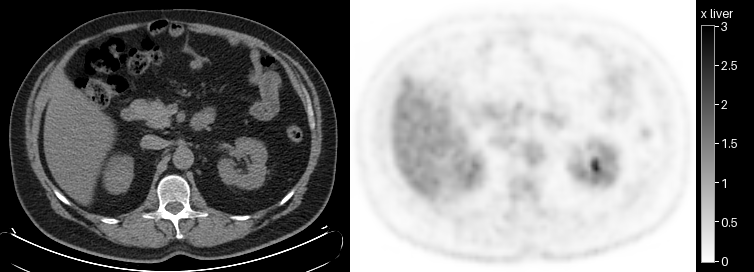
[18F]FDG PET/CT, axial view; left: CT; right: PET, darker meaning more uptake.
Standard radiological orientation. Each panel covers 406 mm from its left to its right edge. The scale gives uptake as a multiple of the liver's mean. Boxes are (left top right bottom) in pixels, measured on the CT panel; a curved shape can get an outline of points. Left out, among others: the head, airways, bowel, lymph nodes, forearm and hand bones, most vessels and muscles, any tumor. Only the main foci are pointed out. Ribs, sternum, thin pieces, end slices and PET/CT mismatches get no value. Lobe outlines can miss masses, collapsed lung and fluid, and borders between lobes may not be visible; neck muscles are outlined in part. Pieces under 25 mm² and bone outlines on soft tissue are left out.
Abdominal level.
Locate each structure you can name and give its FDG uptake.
The left kidney is at (218 136 267 189), about 1.0 x liver. Right kidney (104 156 132 194): about 1.1 x liver. Liver (44 70 114 205): here 1.0 times the whole liver's mean. The pancreas is at (145 101 169 128), about 0.6 x liver. The aorta is at (173 147 194 169), about 0.8 x liver. IVC (141 134 164 148): about 0.7 x liver. The left paraspinal muscles are at (182 216 242 244), about 0.2 x liver. Right paraspinal muscles, (106 221 171 245), about 0.3 x liver. Right psoas muscle at (147 194 153 205). Vertebra outline 168,176 182,178 188,186 189,208 206,214 192,218 180,217 176,223 181,235 179,238 176,227 169,218 143,216 158,210 158,185: about 0.7 x liver. Right ribs: (55 192 68 204) and (102 219 118 223). Left ribs: (281 192 292 204) and (231 216 249 220).
On PET there is increased uptake at (243 161 248 170), in or next to the left kidney (up to 2.6 x liver).